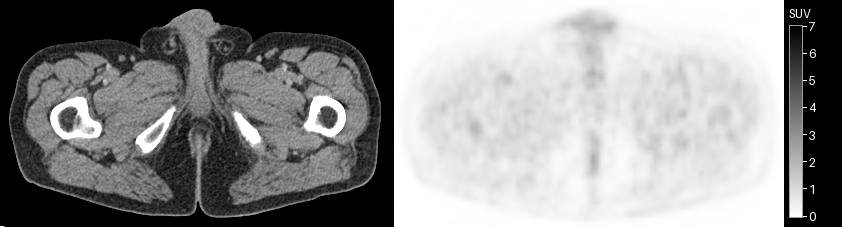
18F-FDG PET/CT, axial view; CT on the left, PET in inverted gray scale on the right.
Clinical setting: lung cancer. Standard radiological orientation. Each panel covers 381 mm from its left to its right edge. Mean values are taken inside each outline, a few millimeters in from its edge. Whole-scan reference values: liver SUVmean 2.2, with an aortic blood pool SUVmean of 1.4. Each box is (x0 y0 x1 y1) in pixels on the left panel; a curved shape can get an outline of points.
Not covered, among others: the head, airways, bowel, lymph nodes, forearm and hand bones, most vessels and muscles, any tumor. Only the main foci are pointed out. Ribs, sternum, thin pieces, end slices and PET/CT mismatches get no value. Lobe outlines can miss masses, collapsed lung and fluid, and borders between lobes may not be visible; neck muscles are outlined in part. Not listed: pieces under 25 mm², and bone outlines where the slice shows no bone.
Pelvis.
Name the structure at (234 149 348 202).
Left gluteus maximus, SUVmean 0.6.
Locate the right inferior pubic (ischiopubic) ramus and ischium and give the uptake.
At (137 107 174 152); SUVmean 0.9.
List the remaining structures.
Left inferior pubic (ischiopubic) ramus and ischium: (234 110 260 146)
Left femur: (303 95 345 136); SUVmean 1.1
Right gluteus maximus: (49 150 166 199); SUVmean 0.7
Right femur: (50 97 100 138); SUVmean 1.0